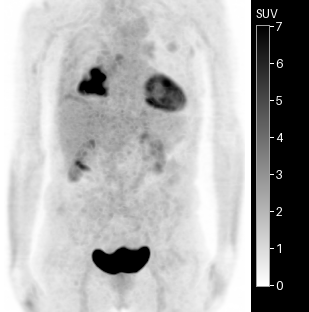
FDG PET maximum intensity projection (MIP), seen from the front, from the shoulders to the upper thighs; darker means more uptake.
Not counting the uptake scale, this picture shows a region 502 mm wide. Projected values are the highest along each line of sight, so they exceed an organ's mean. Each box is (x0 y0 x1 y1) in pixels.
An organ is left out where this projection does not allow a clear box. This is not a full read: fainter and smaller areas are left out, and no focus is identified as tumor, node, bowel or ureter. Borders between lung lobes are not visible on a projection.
From top to bottom:
Heart: (99 58 186 120); peak over SUV 7, where the scale ends
Liver: (55 94 158 177); projected value about SUV 2.4
Left kidney: (134 124 165 176); peak SUV 4.0 in this picture
Right kidney: (66 134 97 185); peak SUV 6.0 in this picture
Urinary bladder: (90 245 150 276); peak over SUV 7, where the scale ends
An area of increased uptake lies in the chest, right of the midline, covering (75 53 124 98); peak over SUV 7, where the scale ends.
There is also increased uptake at (138 245 150 254) on this projection (peak over SUV 7, where the scale ends).